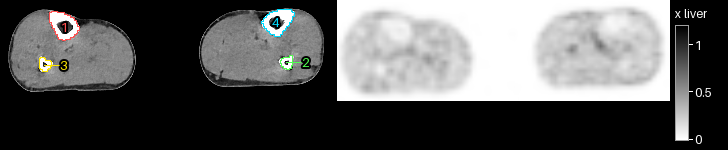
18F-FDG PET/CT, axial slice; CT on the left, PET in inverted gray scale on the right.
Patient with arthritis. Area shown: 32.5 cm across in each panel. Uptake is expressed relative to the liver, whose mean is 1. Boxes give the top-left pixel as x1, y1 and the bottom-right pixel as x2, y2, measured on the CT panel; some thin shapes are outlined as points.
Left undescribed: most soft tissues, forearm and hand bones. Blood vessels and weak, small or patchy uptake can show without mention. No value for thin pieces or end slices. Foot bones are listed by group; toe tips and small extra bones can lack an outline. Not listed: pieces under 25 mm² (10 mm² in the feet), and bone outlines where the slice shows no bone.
The slice passes through the lower legs.
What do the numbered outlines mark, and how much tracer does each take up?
1: right tibia, mean uptake 0.1 times the liver's
2: left fibula
3: right fibula
4: left tibia, mean uptake 0.1 times the liver's